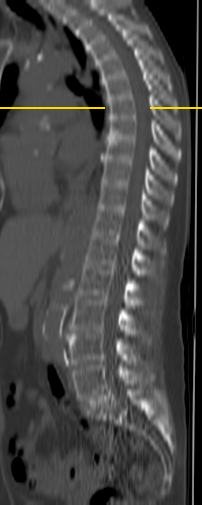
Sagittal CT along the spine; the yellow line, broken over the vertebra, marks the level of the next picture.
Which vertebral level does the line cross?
The line runs through the body of T7.
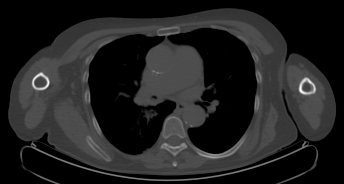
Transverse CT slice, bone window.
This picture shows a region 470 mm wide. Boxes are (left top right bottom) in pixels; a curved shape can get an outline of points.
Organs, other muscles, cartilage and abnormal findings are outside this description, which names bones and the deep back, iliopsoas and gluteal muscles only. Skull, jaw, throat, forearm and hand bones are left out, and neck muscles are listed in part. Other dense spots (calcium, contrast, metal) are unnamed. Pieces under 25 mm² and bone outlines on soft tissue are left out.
[{"structure": "part of T6", "location": "(173 161 176 165)"}, {"structure": "T7 vertebra", "location": "(162 116 185 138) and (160 143 186 155)"}, {"structure": "left 4th rib", "location": "(239 37 247 43)"}, {"structure": "left 5th rib", "location": "(252 54 257 62)"}, {"structure": "left 6th rib", "location": "(256 71 260 83)"}, {"structure": "left 7th rib", "location": "(254 96 258 112)"}, {"structure": "left 8th rib", "location": "outline 243,136 244,139 241,144 231,154 222,157 211,158 202,156 191,147 192,145 209,154 220,154 232,148"}, {"structure": "right 3rd rib", "location": "(98 41 110 48)"}, {"structure": "right 4th rib", "location": "(86 56 92 64)"}, {"structure": "right 5th rib", "location": "(83 72 87 82)"}, {"structure": "right 6th rib", "location": "(85 91 89 103)"}, {"structure": "right 7th rib", "location": "(93 117 101 136)"}, {"structure": "sternum", "location": "(157 27 179 35)"}, {"structure": "left humerus", "location": "(298 76 315 94)"}, {"structure": "right humerus", "location": "(32 72 49 89)"}, {"structure": "right scapula", "location": "outline 86,136 89,136 110,159 107,160 100,155 87,142"}, {"structure": "left deep back muscles", "location": "(179 151 200 164)"}, {"structure": "right deep back muscles", "location": "(148 151 170 163)"}]